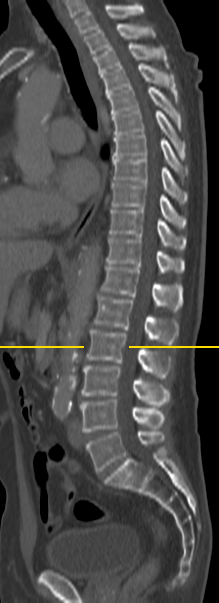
Sagittal CT along the spine; the yellow line, broken over the vertebra, marks the level of the next picture.
Level: L2.
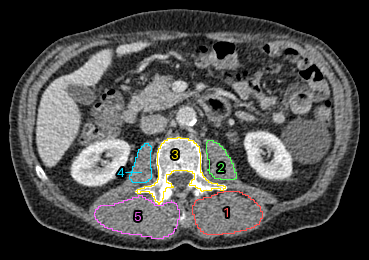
CT, axial slice, soft-tissue window.
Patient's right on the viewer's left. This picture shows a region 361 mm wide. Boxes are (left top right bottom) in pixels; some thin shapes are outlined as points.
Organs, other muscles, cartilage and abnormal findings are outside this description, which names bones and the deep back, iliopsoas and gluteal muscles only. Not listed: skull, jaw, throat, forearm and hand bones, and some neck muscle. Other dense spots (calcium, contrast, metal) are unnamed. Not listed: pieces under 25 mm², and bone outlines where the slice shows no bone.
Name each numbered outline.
1: left deep back muscles
2: left psoas
3: L2 vertebra
4: right psoas
5: right deep back muscles
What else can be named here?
Right 11th rib: (37 166 45 178)